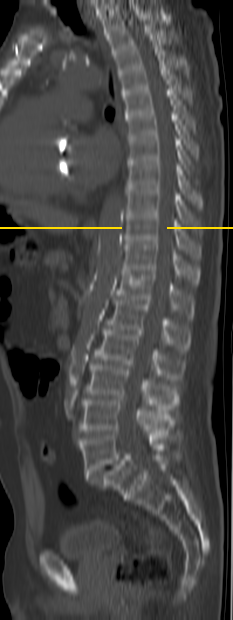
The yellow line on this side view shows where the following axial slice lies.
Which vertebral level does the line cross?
The line crosses the T10 vertebral body.
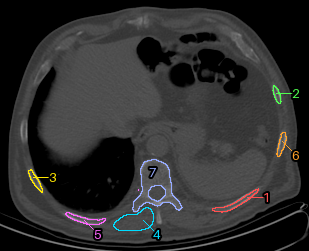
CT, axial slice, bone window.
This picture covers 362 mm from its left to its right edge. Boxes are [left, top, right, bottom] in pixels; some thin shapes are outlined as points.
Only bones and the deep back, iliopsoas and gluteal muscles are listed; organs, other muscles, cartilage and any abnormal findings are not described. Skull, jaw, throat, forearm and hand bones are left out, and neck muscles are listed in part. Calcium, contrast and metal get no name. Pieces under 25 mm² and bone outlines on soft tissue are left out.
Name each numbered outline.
1: left 10th rib
2: left 8th rib
3: right 9th rib
4: right deep back muscles
5: right 10th rib
6: left 9th rib
7: T10 vertebra
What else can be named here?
Part of T9: [156, 210, 160, 223]
Left 7th rib: [250, 54, 258, 61]
Right 7th rib: [35, 70, 46, 85]
Right 8th rib: [21, 120, 26, 143]
Left deep back muscles: [162, 206, 205, 226]